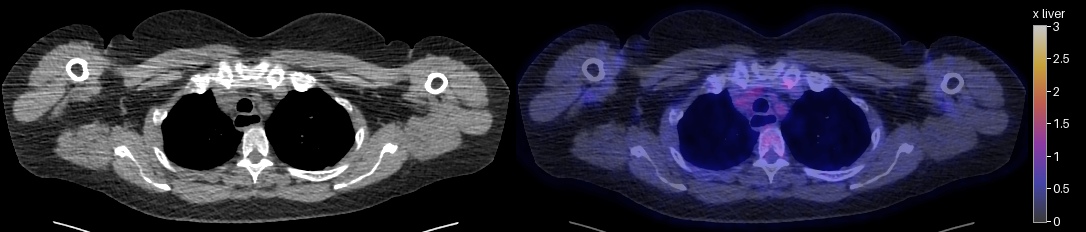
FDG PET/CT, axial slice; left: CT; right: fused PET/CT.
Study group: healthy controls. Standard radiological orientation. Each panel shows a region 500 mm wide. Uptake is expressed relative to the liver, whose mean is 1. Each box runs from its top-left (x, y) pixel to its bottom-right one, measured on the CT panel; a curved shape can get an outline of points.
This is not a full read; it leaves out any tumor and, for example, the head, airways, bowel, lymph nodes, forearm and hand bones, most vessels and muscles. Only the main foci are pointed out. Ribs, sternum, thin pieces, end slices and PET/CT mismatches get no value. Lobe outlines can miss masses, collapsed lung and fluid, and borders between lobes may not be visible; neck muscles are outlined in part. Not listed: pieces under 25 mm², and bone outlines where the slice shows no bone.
Chest.
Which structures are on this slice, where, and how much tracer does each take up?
Outlined structures:
- Left upper lobe: (267, 90) to (352, 169); mean uptake 0.3 times the liver's
- Right upper lobe: (164, 93) to (240, 169); mean uptake 0.3 times the liver's
- Left deep back muscles: (260, 168) to (288, 188); mean uptake 0.4 times the liver's
- Right deep back muscles: (221, 168) to (251, 188); mean uptake 0.4 times the liver's
- Left clavicle: (263, 64) to (285, 87); mean uptake 0.8 times the liver's
- Right clavicle: (214, 61) to (236, 86); mean uptake 0.6 times the liver's
- Left humerus: (425, 73) to (447, 93); mean uptake 0.3 times the liver's
- Right humerus: (66, 58) to (88, 80); mean uptake 0.3 times the liver's
- Left scapula: (335, 143) to (396, 188)
- Right scapula: (115, 146) to (168, 189)
- Sternum: (233, 61) to (270, 83)
- Vertebra: (237, 128) to (271, 179); mean uptake 0.9 times the liver's
- Right ribs: (191, 75) to (207, 93) and (154, 111) to (166, 124) and (155, 148) to (174, 171)
- Left ribs: (292, 72) to (314, 91) and (335, 99) to (351, 111) and (355, 129) to (362, 148) and (288, 166) to (345, 181)